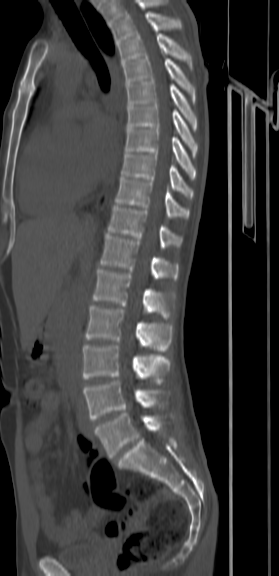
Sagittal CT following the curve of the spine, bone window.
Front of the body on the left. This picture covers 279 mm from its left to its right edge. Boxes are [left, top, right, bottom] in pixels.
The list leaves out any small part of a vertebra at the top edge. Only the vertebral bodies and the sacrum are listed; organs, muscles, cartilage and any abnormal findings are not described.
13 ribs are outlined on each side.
Numbering runs down from C1 and counts 12 vertebrae as thoracic, with or without ribs. That leaves six lumbar vertebrae above the sacrum. Other ways of numbering can give other names.
The vertebral bodies shown are:
- T3: [102, 2, 124, 22]
- T4: [110, 19, 136, 41]
- T5: [118, 39, 143, 59]
- T6: [124, 59, 151, 80]
- T7: [127, 81, 156, 103]
- T8: [128, 107, 158, 125]
- T9: [127, 132, 158, 151]
- T10: [123, 155, 155, 179]
- T11: [117, 180, 151, 207]
- T12: [109, 208, 146, 235]
- L1: [102, 236, 138, 268]
- L2: [95, 273, 130, 302]
- L3: [86, 306, 123, 339]
- L4: [83, 346, 118, 376]
- L5: [85, 382, 124, 417]
- L6: [97, 415, 135, 454]
- Sacrum and coccyx: [118, 438, 204, 567]